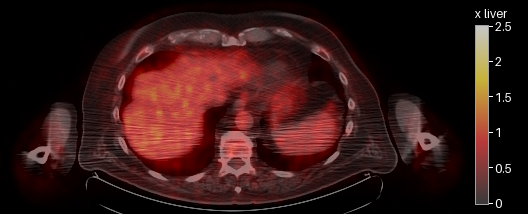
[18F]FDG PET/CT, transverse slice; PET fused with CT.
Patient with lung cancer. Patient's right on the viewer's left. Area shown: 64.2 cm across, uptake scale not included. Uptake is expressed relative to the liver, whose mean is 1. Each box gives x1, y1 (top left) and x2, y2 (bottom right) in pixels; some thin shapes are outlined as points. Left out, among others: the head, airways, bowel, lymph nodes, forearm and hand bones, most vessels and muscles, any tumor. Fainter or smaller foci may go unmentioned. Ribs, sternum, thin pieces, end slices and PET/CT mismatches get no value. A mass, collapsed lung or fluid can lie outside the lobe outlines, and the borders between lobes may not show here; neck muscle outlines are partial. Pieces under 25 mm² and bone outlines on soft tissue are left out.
Lower chest and upper abdomen.
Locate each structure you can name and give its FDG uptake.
On this slice:
- Liver: x1=124 y1=57 x2=242 y2=158; mean uptake on this slice 0.9 times the whole liver's mean
- Left lower lobe: x1=257 y1=139 x2=335 y2=169 and x1=331 y1=78 x2=342 y2=96; mean uptake 0.3 times the liver's
- Right lower lobe: outline 220,107 224,108 224,112 214,127 214,143 212,144 214,152 203,168 185,175 170,174 153,170 143,162 142,159 171,162 187,157 204,138 205,116 208,110 and x1=121 y1=76 x2=132 y2=108; mean uptake 0.5 times the liver's
- Right middle lobe: x1=132 y1=51 x2=174 y2=75
- Left upper lobe: x1=309 y1=56 x2=333 y2=80
- Spleen: x1=272 y1=113 x2=333 y2=152; mean uptake 0.7 times the liver's
- Stomach: x1=272 y1=98 x2=284 y2=122
- Myocardium: x1=272 y1=66 x2=286 y2=78
- Right ventricle: x1=249 y1=63 x2=274 y2=81
- Aorta: x1=235 y1=112 x2=253 y2=129; mean uptake 0.8 times the liver's
- Inferior vena cava: x1=205 y1=93 x2=226 y2=105; mean uptake 0.7 times the liver's
- Left deep back muscles: x1=241 y1=174 x2=287 y2=191; mean uptake 0.3 times the liver's
- Right deep back muscles: x1=195 y1=175 x2=233 y2=191; mean uptake 0.3 times the liver's
- Left humerus: x1=418 y1=131 x2=431 y2=147
- Right humerus: x1=38 y1=148 x2=50 y2=160
- Sternum: x1=221 y1=34 x2=243 y2=45
- Vertebrae (parts of two levels): x1=219 y1=132 x2=255 y2=176 and x1=235 y1=187 x2=240 y2=191; mean uptake 0.8 times the liver's
- Right ribs: x1=136 y1=48 x2=150 y2=62 and x1=118 y1=76 x2=123 y2=89 and x1=114 y1=107 x2=118 y2=118 and x1=118 y1=138 x2=127 y2=153 and x1=149 y1=171 x2=166 y2=180 and x1=187 y1=173 x2=204 y2=181
- Left ribs: x1=314 y1=48 x2=329 y2=60 and x1=339 y1=73 x2=347 y2=84 and x1=348 y1=99 x2=354 y2=109 and x1=346 y1=122 x2=352 y2=134 and x1=324 y1=152 x2=338 y2=164 and x1=272 y1=171 x2=292 y2=176